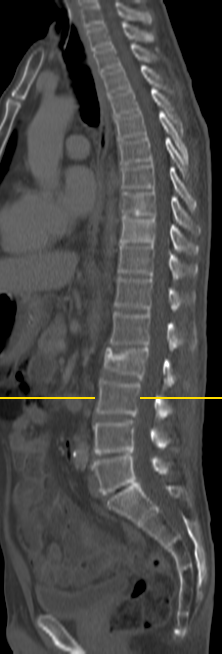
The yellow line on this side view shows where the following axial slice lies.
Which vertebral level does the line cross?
Level: L3.
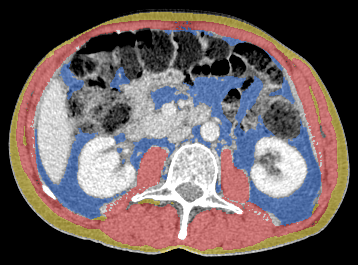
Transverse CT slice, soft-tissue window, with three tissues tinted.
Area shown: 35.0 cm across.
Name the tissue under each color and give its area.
Yellow: subcutaneous fat, 58 cm²
Blue: visceral fat, 98 cm²
Red: skeletal muscle, 159 cm²